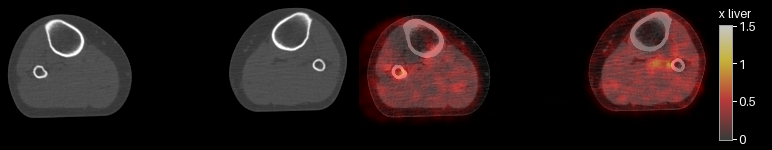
[18F]FDG PET/CT, axial view (bone window); CT on the left, PET fused with CT on the right.
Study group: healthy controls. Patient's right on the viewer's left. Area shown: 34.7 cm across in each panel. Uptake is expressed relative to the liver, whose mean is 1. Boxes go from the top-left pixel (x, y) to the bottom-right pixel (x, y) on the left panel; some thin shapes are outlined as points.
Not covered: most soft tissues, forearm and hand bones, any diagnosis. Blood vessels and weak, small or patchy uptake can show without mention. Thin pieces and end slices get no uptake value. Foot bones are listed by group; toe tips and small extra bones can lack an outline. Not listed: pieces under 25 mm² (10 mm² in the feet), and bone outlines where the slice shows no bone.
Lower legs.
[{"structure": "left fibula", "location": "(312, 58) to (325, 71)"}, {"structure": "right fibula", "location": "(33, 65) to (47, 78)"}, {"structure": "left tibia", "location": "(271, 11) to (311, 51)", "uptake": "mean uptake 0.1 times the liver's"}, {"structure": "right tibia", "location": "(44, 19) to (84, 57)", "uptake": "mean uptake 0.2 times the liver's"}]